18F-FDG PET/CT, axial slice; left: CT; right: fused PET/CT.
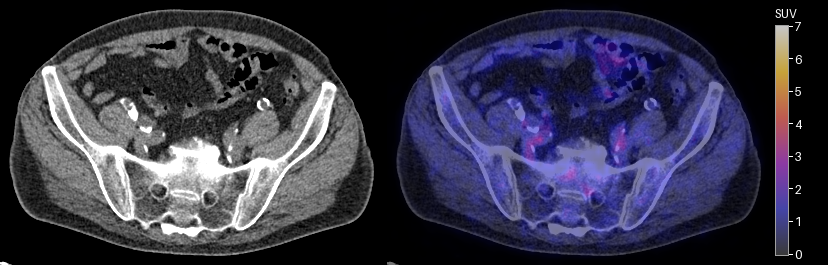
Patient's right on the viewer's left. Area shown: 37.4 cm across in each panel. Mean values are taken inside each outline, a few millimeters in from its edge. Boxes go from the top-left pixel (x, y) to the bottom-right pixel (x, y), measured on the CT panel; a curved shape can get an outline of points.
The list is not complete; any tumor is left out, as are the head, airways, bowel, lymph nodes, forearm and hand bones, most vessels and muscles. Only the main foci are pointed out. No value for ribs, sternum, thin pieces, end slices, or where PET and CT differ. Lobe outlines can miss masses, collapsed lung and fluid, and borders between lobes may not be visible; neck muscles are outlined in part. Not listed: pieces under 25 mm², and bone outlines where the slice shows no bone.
Pelvis.
Structures:
Left iliac artery: (257, 98) to (270, 109)
Right iliac artery: outline (121, 98) (130, 99) (138, 116) (145, 115) (153, 121) (150, 131) (140, 129) (137, 121) (129, 115) (120, 102)
Left iliac vein: (232, 136) to (245, 155)
Right iliac vein: (134, 129) to (146, 142)
Right paraspinal muscles: (146, 227) to (171, 239)
Left gluteus maximus: outline (321, 193) (333, 195) (327, 208) (284, 223) (256, 239) (237, 240) (238, 236) (257, 229) (277, 210) (299, 206); mean SUV 0.6
Right gluteus maximus: outline (44, 173) (53, 176) (70, 192) (88, 198) (116, 215) (126, 224) (125, 231) (106, 228) (61, 205) (47, 192) (41, 178); mean SUV 0.6
Left gluteus medius: outline (344, 116) (351, 116) (356, 124) (356, 145) (347, 169) (325, 185) (275, 205) (275, 195) (284, 181) (310, 164) (334, 142); mean SUV 0.9
Right gluteus medius: outline (24, 116) (33, 116) (60, 146) (88, 167) (96, 181) (93, 192) (74, 188) (41, 162) (27, 142); mean SUV 0.8
Left gluteus minimus: outline (335, 107) (339, 110) (339, 123) (327, 145) (310, 160) (295, 168) (295, 164) (307, 155) (328, 131)
Right gluteus minimus: outline (38, 87) (42, 87) (49, 115) (77, 151) (64, 145) (44, 125) (37, 112); mean SUV 0.7
Left iliopsoas muscle: (243, 90) to (319, 157); mean SUV 1.0
Right iliopsoas muscle: (66, 89) to (133, 145); mean SUV 1.0
Left iliac bone: outline (325, 82) (333, 83) (336, 88) (326, 133) (313, 150) (287, 169) (255, 222) (238, 230) (235, 224) (239, 204) (248, 193) (255, 174) (255, 161) (261, 158) (275, 160) (293, 147) (307, 125); mean SUV 1.2
Right iliac bone: outline (46, 66) (54, 68) (78, 127) (99, 145) (120, 149) (117, 157) (128, 189) (128, 219) (122, 219) (112, 210) (99, 187) (89, 158) (53, 121) (41, 73); mean SUV 1.1
Sacrum: (119, 148) to (254, 236); mean SUV 1.1